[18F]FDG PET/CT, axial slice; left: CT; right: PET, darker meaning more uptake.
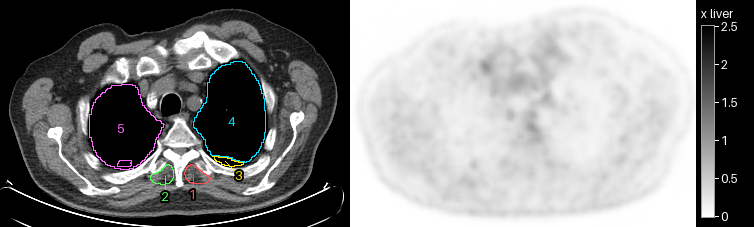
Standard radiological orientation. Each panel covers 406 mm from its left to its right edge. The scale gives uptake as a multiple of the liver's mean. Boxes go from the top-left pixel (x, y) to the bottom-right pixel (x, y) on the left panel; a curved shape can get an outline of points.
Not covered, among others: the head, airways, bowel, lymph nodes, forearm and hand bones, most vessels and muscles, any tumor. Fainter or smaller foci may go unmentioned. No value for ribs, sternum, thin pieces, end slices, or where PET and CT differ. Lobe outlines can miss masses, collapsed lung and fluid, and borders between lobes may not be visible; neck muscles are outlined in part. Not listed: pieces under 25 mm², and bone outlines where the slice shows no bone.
The slice passes through the chest.
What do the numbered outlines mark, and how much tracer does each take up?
1: left paraspinal muscles, about 0.3 x liver
2: right paraspinal muscles, about 0.4 x liver
3: lower lobe of the left lung
4: upper lobe of the left lung, about 0.2 x liver
5: upper lobe of the right lung, about 0.2 x liver
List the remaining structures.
Left clavicle: (189, 53) to (210, 68); about 0.5 x liver
Right clavicle: (136, 56) to (159, 75); about 0.6 x liver
Left scapula: outline (295, 112) (301, 112) (303, 119) (296, 125) (296, 133) (292, 145) (268, 175) (268, 180) (272, 184) (268, 188) (260, 191) (246, 193) (247, 189) (255, 187) (261, 182) (271, 166) (290, 145) (294, 136) (290, 119) (291, 115)
Right scapula: outline (54, 127) (61, 128) (62, 156) (81, 176) (96, 188) (106, 190) (114, 186) (118, 190) (85, 193) (82, 190) (86, 183) (60, 156) (56, 140) (48, 136) (48, 131)
Sternum: (173, 33) to (198, 55) and (154, 46) to (166, 57)
Vertebrae (parts of two levels): (164, 120) to (196, 146) and (164, 149) to (177, 158) and (182, 150) to (197, 158) and outline (167, 157) (178, 160) (195, 157) (189, 160) (181, 170) (180, 185) (177, 185) (174, 163) and (151, 160) to (164, 173) and (196, 161) to (209, 173); about 0.7 x liver
Right ribs: (106, 66) to (127, 83) and (80, 103) to (88, 131) and outline (162, 144) (164, 148) (149, 170) (122, 183) (105, 179) (108, 175) (130, 171) (140, 166) and (86, 154) to (97, 168)
Left ribs: (214, 41) to (236, 62) and (262, 82) to (274, 109) and (266, 129) to (274, 149) and outline (198, 148) (220, 166) (231, 169) (242, 169) (264, 158) (268, 161) (262, 169) (245, 177) (225, 174) (212, 170) (199, 154)